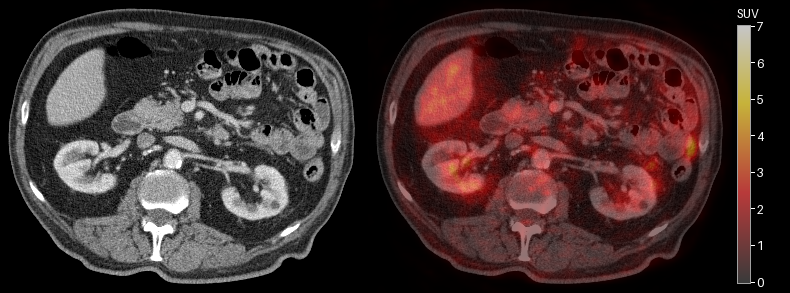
PET/CT with FDG, transverse slice; CT on the left, PET fused with CT on the right.
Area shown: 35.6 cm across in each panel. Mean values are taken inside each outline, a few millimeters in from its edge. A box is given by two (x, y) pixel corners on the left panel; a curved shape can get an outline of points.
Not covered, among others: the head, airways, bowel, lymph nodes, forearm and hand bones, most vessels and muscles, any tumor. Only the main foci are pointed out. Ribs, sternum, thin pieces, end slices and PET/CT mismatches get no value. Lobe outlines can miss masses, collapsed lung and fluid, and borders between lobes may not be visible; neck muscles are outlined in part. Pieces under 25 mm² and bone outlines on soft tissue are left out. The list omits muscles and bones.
Abdominal level.
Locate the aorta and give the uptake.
At (164, 149)-(182, 168); mean SUV 1.7.
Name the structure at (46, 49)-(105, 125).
Liver, mean SUV 2.4.
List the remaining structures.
IVC: (136, 132)-(154, 148)
Pancreas: (143, 101)-(182, 131); mean SUV 1.6
Right kidney: (53, 139)-(115, 192); mean SUV 1.8
Left kidney: (223, 164)-(288, 219); mean SUV 1.5
There is also increased uptake at (321, 143)-(325, 151) (SUV up to 4.2 here), outside the named organs.